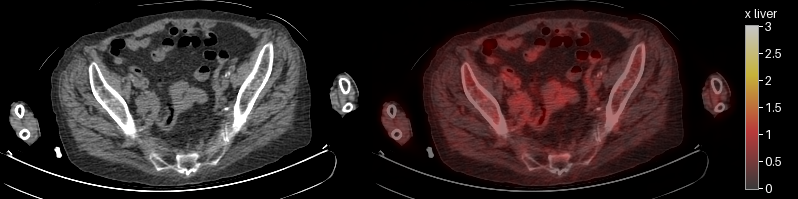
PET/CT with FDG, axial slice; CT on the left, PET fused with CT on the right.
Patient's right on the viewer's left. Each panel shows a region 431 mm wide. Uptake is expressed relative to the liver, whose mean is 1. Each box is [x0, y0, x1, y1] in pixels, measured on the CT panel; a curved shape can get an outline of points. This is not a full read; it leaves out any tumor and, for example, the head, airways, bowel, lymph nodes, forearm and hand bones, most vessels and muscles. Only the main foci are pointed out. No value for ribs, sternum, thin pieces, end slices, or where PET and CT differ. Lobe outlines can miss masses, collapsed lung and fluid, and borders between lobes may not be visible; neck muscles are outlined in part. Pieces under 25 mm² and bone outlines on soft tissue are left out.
Pelvic level.
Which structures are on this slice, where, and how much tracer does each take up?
The left iliac artery is at [225, 66, 233, 77]. Right iliac artery at [128, 74, 134, 80]. Left iliac vein: [218, 77, 228, 93]. Right iliac vein: [133, 79, 141, 88]. The left gluteus maximus is at outline 289,105 294,109 293,118 283,133 232,163 224,162 224,157 232,149, mean uptake 0.3 times the liver's. The right gluteus maximus is at outline 69,121 142,157 155,171 147,173 88,153 74,139, mean uptake 0.3 times the liver's. The left gluteus medius is at outline 286,44 293,48 298,59 295,86 289,98 277,111 256,123 253,120 256,110 288,71, mean uptake 0.3 times the liver's. Right gluteus medius outline 70,65 73,68 71,84 75,96 88,110 112,126 114,134 105,134 83,125 66,111 60,93 61,78: mean uptake 0.3 times the liver's. Left gluteus minimus outline 281,42 286,45 283,72 271,89 257,100 273,71 276,46: mean uptake 0.3 times the liver's. Right gluteus minimus outline 79,61 85,69 88,89 107,116 92,108 79,92 75,82 76,64: mean uptake 0.3 times the liver's. Left iliopsoas, outline 264,36 267,40 250,72 241,83 234,84 230,77 231,70 248,58, mean uptake 0.3 times the liver's. Right iliopsoas, outline 90,52 95,53 111,72 128,81 129,92 125,97 108,84 90,57, mean uptake 0.4 times the liver's. The left ilium is at outline 268,43 272,44 273,52 269,76 244,122 227,139 226,130 231,128 234,121 234,106 239,90 255,67 263,47, mean uptake 0.5 times the liver's. The right ilium is at outline 93,62 105,82 125,102 135,129 133,137 125,134 93,94 89,78 89,66, mean uptake 0.6 times the liver's. The sacrum is at [149, 153, 202, 174] and [205, 132, 226, 164], mean uptake 0.4 times the liver's.